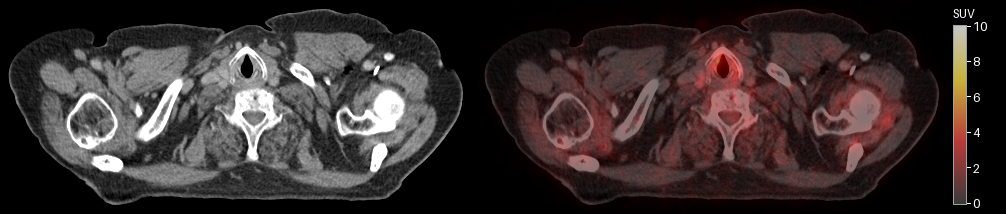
[18F]FDG PET/CT, transverse slice; CT on the left, PET fused with CT on the right.
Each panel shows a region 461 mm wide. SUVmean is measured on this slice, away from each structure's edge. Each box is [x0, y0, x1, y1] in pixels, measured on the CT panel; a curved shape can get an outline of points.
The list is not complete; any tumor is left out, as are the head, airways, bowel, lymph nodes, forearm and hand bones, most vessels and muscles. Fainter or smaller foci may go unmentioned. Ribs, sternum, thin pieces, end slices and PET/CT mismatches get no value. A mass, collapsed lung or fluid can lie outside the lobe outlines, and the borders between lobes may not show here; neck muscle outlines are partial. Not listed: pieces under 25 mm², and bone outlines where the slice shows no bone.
The slice passes through the lower neck.
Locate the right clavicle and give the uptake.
Outline 178,78 182,79 182,85 161,130 147,140 133,138 133,134 154,114 171,83; SUVmean 0.9.
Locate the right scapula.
At [95, 155, 122, 171] and [136, 105, 142, 116].
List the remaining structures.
Left scapula: [337, 107, 396, 138] and [370, 141, 386, 171]; SUVmean 1.0
Right deep back muscles (part): [213, 130, 243, 159]; SUVmean 1.1
Cervical vertebrae (parts of two levels): [239, 90, 266, 96] and outline 238,94 254,100 259,94 269,94 274,113 280,113 281,107 290,110 281,116 280,121 261,131 255,159 248,158 248,139 242,127 231,123 223,112 216,109 220,105 235,110; SUVmean 1.6
Right humerus: [67, 92, 117, 148]; SUVmean 0.9
Left deep back muscles (part): [261, 131, 289, 163]; SUVmean 1.0
Left clavicle: [290, 63, 315, 87]; SUVmean 0.9
Left humerus: [370, 89, 404, 123]; SUVmean 1.0
Right thyroid lobe: [219, 68, 228, 80]
Focal uptake in the lower neck, right of the midline, in front of the spine, at [236, 53, 247, 70]: peak SUV 4.7 in this picture. There is a focus of increased uptake in the lower neck, near the midline, in front of the spine (peak SUV 4.0 in this picture), at [256, 63, 263, 73].